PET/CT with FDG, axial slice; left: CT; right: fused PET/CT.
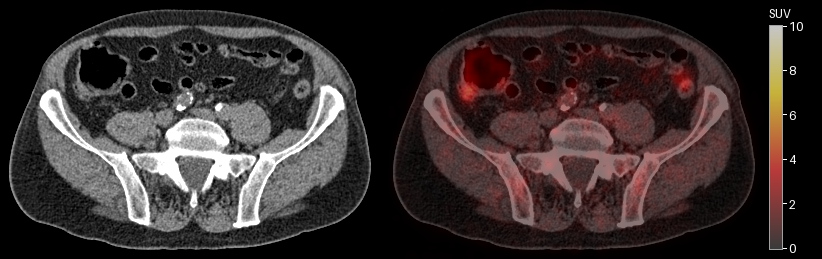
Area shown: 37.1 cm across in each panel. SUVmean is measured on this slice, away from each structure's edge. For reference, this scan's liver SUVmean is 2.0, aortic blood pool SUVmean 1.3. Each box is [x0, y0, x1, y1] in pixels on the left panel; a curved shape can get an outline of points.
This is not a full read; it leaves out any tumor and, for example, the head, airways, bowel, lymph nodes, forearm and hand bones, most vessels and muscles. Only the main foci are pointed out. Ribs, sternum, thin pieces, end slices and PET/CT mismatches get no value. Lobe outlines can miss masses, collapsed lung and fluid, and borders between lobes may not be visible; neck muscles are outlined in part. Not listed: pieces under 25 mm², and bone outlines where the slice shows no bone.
Pelvis.
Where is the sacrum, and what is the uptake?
Outline 171,144 185,149 218,149 228,155 244,153 254,156 254,162 234,177 230,172 225,177 214,175 210,186 203,191 214,159 177,155 174,162 187,187 187,191 183,191 165,172 160,174 144,166 140,168 132,158 135,153 164,152; SUVmean about 1.2.
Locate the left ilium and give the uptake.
Outline 323,84 338,90 344,108 304,148 276,164 265,179 259,196 259,222 235,226 240,190 260,153 282,152 299,142 316,118; SUVmean about 1.3.
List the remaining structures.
Left gluteus maximus: [283, 207, 301, 217]
Right gluteus maximus: [91, 206, 121, 219]
Right deep back muscles: [154, 187, 187, 228]; SUVmean about 0.6
Left deep back muscles: [200, 189, 231, 229]; SUVmean about 0.8
Right iliac artery: [172, 93, 193, 109]
Right iliacus: outline 80,130 85,130 98,138 110,139 122,149 114,151 94,145
Right psoas: [109, 112, 156, 143]; SUVmean about 0.9
Right iliac vein: [155, 110, 173, 126]
Left psoas: [229, 104, 268, 142]; SUVmean about 1.0
Vertebra: [166, 118, 228, 145]; SUVmean about 1.1
Left iliac vein: [192, 107, 218, 120]
Left iliac artery: [215, 103, 230, 118]
Right gluteus medius: outline 40,116 68,143 113,173 122,189 118,206 100,202 54,168 40,140; SUVmean about 0.7
Right ilium: outline 49,89 59,92 68,120 89,144 105,152 125,153 147,193 148,225 129,219 125,189 114,167 101,155 78,145 60,131 40,106 43,93; SUVmean about 1.3
Left iliacus: outline 316,98 315,118 299,140 273,151 262,149 286,129 301,126; SUVmean about 0.8
Left gluteus medius: [265, 115, 347, 211]; SUVmean about 0.8
There is increased uptake outside the named organs at [82, 88, 87, 94] (peak SUV 4.2 in this picture).